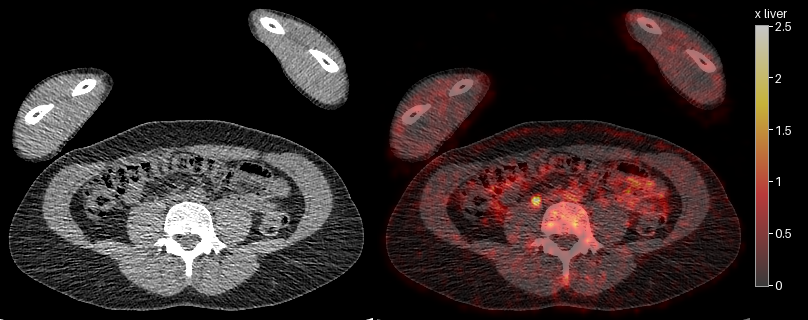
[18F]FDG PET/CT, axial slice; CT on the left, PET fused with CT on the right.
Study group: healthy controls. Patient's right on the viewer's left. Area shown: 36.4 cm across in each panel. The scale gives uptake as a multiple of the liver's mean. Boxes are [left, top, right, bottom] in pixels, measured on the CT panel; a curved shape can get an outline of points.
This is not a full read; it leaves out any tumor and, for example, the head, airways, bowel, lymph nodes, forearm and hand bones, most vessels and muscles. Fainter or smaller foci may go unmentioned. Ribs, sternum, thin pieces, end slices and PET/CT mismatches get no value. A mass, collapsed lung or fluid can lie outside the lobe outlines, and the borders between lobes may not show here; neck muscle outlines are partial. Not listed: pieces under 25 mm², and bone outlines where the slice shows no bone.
Abdomen.
Aorta: [189, 186, 203, 199]. The left deep back muscles are at [196, 250, 255, 293], mean uptake 0.2 times the liver's. Right deep back muscles [122, 252, 184, 293]: mean uptake 0.2 times the liver's. The left psoas is at [214, 200, 248, 240], mean uptake 0.2 times the liver's. Right psoas, [128, 200, 164, 242], mean uptake 0.3 times the liver's. Vertebra [154, 201, 225, 274]: mean uptake 0.9 times the liver's.